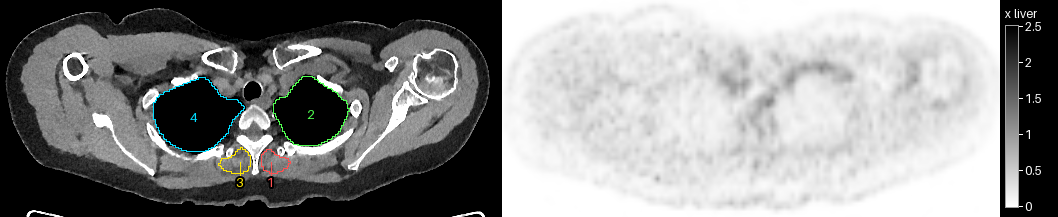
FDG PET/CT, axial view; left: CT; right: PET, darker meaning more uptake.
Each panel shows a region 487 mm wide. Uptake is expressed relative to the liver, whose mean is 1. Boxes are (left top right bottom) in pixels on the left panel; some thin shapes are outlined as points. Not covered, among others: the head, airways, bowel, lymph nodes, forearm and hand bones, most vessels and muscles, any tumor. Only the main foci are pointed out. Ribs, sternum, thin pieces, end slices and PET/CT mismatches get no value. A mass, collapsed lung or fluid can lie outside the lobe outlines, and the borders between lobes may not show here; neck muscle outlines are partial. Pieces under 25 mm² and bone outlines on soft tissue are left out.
The slice passes through the thoracic inlet.
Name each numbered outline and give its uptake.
1: left paraspinal muscles, about 0.4 x liver
2: upper lobe of the left lung, about 0.2 x liver
3: right paraspinal muscles, about 0.3 x liver
4: upper lobe of the right lung, about 0.2 x liver
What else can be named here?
Left lobe of the thyroid: (259 74 271 82)
Left clavicle: (275 45 320 68); about 0.3 x liver
Right clavicle: (202 48 237 72); about 0.4 x liver
Left humerus: (410 48 456 99); about 0.3 x liver
Right humerus: (63 51 88 79); about 0.3 x liver
Left scapula: outline 405,80 409,80 427,102 411,105 406,118 361,160 357,168 351,168 384,133 393,111 394,96 and (387 57 398 68); about 0.4 x liver
Right scapula: outline 93,114 108,116 117,141 136,160 148,166 152,174 121,150 108,128 98,127 95,124
Vertebrae (parts of two levels): (238 106 270 128) and outline 264,135 271,137 271,140 260,151 257,157 257,173 254,174 251,152 241,145 237,138 245,137 252,143 256,143 and (226 147 233 156) and (277 147 283 156); about 0.6 x liver
Right ribs: (171 74 197 86) and (143 89 157 108) and (147 123 174 154) and (191 146 223 159)
Left ribs: (317 75 342 91) and (351 100 360 116) and outline 351,129 353,131 347,139 325,153 288,153 283,150 285,143 322,147